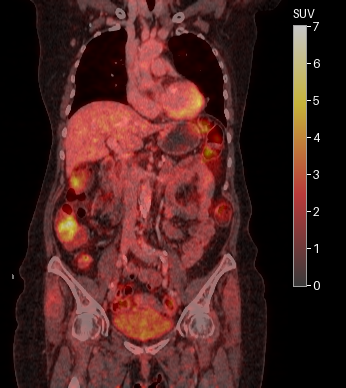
18F-FDG PET/CT, coronal slice; PET fused with CT.
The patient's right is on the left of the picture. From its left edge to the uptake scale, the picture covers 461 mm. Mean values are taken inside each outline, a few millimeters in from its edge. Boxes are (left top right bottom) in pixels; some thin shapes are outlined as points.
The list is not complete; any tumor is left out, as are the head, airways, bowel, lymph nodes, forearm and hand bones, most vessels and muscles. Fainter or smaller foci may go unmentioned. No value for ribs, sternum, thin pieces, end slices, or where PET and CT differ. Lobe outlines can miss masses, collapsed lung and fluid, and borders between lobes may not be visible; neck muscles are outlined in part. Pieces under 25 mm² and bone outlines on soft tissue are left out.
The plane lies in the middle of the trunk.
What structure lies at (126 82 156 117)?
Right atrium, mean SUV 2.0, below the liver.
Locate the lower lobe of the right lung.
Outline 90,96 116,97 125,102 120,102 119,100 90,100 79,106 69,117 74,99.
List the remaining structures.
Left gluteus medius: (223 270 238 325); mean SUV 1.4
Left iliac vein: (130 240 155 263); mean SUV 1.6, below the liver
Left iliac artery: (141 242 166 263) and (163 279 166 286) and (170 291 176 295); mean SUV 1.5, below the liver
Left ventricle: (159 86 197 115); mean SUV 2.5, similar to the liver
Stomach with its contents: (157 122 200 155); mean SUV 1.2, below the liver
Portal or splenic vein: outline 110,137 116,139 120,149 131,156 129,158 123,158 110,149 106,143 107,139 and (157 161 162 166); mean SUV 2.2, below the liver
Pulmonary artery: (151 58 166 74); mean SUV 1.9, below the liver
Right lobe of the thyroid: (137 0 149 18); mean SUV 1.2, below the liver
Right ribs: (109 24 119 31) and (94 32 100 36) and (81 45 84 51) and (74 60 78 66) and (71 77 73 81) and (70 90 74 96) and (66 105 70 113) and (62 127 65 136) and (59 152 63 158)
Left pubis: (145 339 167 353); mean SUV 1.5
Right pubis: (124 341 142 353); mean SUV 1.4
Right iliac vein: (107 287 115 299)
IVC: (122 167 136 237); mean SUV 1.7, below the liver
Left ribs: (176 28 187 35) and (198 34 203 38) and (212 49 216 55) and (218 62 222 68) and (223 75 225 81) and (223 90 227 98) and (224 109 227 119) and (226 135 229 141) and (228 157 230 166) and (224 182 227 188)
Left external iliac vein: (175 296 180 303)
Upper lobe of the right lung: (75 30 126 78); mean SUV 0.5, well below the liver
Pancreas: (162 156 175 170) and (118 163 126 183); mean SUV 1.9, below the liver
Upper lobe of the left lung: (168 34 222 98); mean SUV 0.5, well below the liver
Lower lobe of the left lung: (206 97 225 125)
Right gluteus minimus: (57 276 72 327); mean SUV 0.8
Left lobe of the thyroid: (153 0 163 16)
Middle lobe of the right lung: (74 77 125 100); mean SUV 0.4, well below the liver
Right iliopsoas muscle: outline 108,247 114,247 115,251 114,273 109,279 100,301 95,301 73,278 69,270 79,276 95,279 98,275 99,259 and (77 347 86 366); mean SUV 1.1
Right iliac bone and acetabulum: outline 55,255 72,278 102,307 109,326 106,335 103,335 102,326 99,327 101,324 97,320 91,316 78,316 76,300 68,283 62,276 48,271 48,262; mean SUV 1.1
Left iliac bone and acetabulum: outline 225,253 228,253 233,259 234,267 224,271 218,277 211,292 208,310 204,314 202,312 195,314 187,328 186,335 185,333 181,335 178,331 175,331 175,328 183,309 195,299 195,296 198,295 205,283 214,275; mean SUV 1.0
Right gluteus medius: (45 281 62 333); mean SUV 1.7
Left femur: (189 313 213 336); mean SUV 0.8
Bladder: (112 309 173 338); SUV up to 4.0 here
Right iliac artery: (116 255 124 267) and (108 283 112 288)
Left gluteus minimus: (212 277 225 323); mean SUV 0.9
Heart muscle: outline 179,79 194,82 204,97 202,110 187,121 168,119 160,111 160,105 163,105 168,112 177,116 189,114 195,110 198,104 198,97 188,85 171,85 170,87 172,82; mean SUV 2.7, similar to the liver
Left clavicle: (173 13 183 21)
Right femur: (71 313 99 340) and (68 377 78 387); mean SUV 0.8
Aorta: (134 41 161 91) and (139 180 150 216); mean SUV 2.0, below the liver
Right clavicle: (115 7 123 18)
Right common iliac vein: (120 238 131 254); mean SUV 2.2, below the liver
Liver: (65 101 173 175); mean SUV 2.6
Left iliopsoas muscle: outline 168,251 174,253 180,262 187,283 195,277 203,276 209,272 219,261 213,275 188,303 183,301 170,278 and (198 341 210 365); mean SUV 1.0
Further areas of uptake in the abdomen or pelvis: (59 217 75 237), (72 178 78 185) and (205 150 210 155); brightest of these: SUV up to 6.3 here.